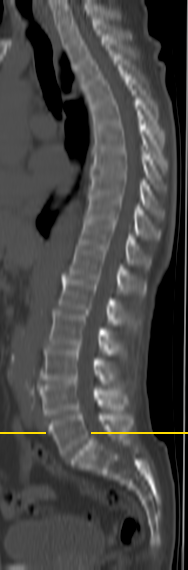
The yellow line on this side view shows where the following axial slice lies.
The line crosses the L5 vertebral body.
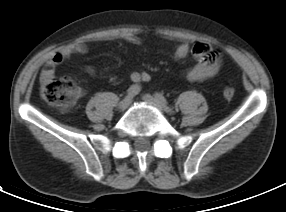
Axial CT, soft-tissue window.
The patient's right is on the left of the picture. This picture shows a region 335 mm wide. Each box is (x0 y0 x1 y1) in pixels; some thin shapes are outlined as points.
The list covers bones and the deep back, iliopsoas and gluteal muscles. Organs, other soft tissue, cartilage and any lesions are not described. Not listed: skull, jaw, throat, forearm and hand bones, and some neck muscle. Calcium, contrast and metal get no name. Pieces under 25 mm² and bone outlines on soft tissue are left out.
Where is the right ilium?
Outline 23,104 28,104 57,126 85,136 101,166 101,177 95,179 87,172 84,160 71,146 23,118 19,112.
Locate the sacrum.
At (89 135 109 151) and (178 137 191 147) and (113 143 120 150).
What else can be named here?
Right deep back muscles: (105 160 137 187)
Left iliacus: (205 127 213 130)
Right psoas: (86 93 117 122)
Left gluteus medius: outline 254,117 258,118 258,123 243,140 219,158 209,163 203,162 205,155 215,145
Left ilium: outline 255,90 262,90 265,94 263,110 215,142 201,157 197,171 189,179 186,178 184,164 199,137 231,119
Right gluteus maximus: (75 172 84 178)
Right gluteus medius: outline 30,125 72,149 80,157 81,164 78,166 54,155 30,132
Left deep back muscles: (149 161 181 187)
L5 vertebra: (116 105 177 135) and (138 153 145 169) and (156 147 166 157) and (118 148 128 157)
Left psoas: (176 92 205 124)